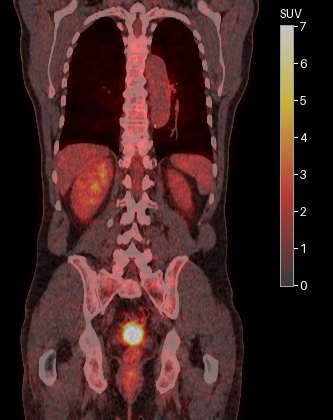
PET/CT with FDG, coronal view; fused image.
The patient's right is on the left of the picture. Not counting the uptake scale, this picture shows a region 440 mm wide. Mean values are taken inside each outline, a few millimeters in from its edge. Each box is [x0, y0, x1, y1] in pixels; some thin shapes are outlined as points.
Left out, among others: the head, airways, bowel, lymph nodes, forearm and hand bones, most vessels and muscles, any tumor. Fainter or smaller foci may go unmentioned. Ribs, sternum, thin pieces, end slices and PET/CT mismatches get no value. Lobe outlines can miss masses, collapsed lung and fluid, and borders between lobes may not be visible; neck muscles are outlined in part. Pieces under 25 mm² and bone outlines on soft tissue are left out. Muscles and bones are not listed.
The plane lies in the back part of the trunk.
[{"structure": "left kidney", "location": "[168, 169, 190, 209]", "uptake": "SUVmean 2.0, above the liver"}, {"structure": "right kidney", "location": "[71, 157, 111, 218]", "uptake": "SUVmean 2.6, above the liver"}, {"structure": "liver", "location": "[57, 142, 108, 194]", "uptake": "SUVmean 1.7"}, {"structure": "left lower lobe", "location": "[154, 75, 212, 160]", "uptake": "SUVmean 0.7, below the liver"}, {"structure": "right lower lobe", "location": "[59, 69, 124, 153]", "uptake": "SUVmean 0.6, well below the liver"}, {"structure": "left upper lobe", "location": "[152, 19, 203, 83]", "uptake": "SUVmean 0.5, well below the liver"}, {"structure": "right upper lobe", "location": "[67, 19, 124, 85]", "uptake": "SUVmean 0.5, well below the liver"}, {"structure": "spleen", "location": "[170, 154, 212, 194]", "uptake": "SUVmean 1.8, similar to the liver"}, {"structure": "aorta", "location": "[145, 56, 169, 128]", "uptake": "SUVmean 1.5, similar to the liver"}]
Further areas of uptake in the abdomen or pelvis: [122, 322, 143, 344]; peak above SUV 7, the top of the scale.